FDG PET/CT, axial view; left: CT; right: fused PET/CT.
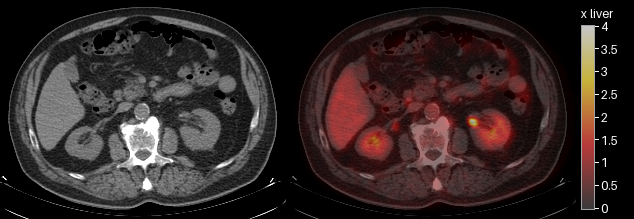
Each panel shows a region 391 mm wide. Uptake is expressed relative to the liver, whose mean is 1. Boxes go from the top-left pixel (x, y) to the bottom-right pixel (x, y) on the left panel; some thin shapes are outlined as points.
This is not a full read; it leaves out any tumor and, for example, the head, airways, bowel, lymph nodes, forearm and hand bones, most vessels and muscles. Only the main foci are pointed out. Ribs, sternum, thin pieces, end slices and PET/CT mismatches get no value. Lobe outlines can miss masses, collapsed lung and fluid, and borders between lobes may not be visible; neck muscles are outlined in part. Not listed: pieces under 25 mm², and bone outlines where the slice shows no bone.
Abdominal level.
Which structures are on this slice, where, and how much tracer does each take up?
| Structure | Location | Uptake |
|---|---|---|
| gallbladder | (63, 63) to (78, 81) | mean uptake 0.5 times the liver's |
| left kidney | (180, 109) to (219, 149) | mean uptake 1.3 times the liver's |
| right kidney | (65, 126) to (102, 158) | mean uptake 1.1 times the liver's |
| liver | (35, 62) to (84, 149) | mean uptake on this slice 1.0 times the whole liver's mean |
| pancreas | (124, 78) to (144, 99) | mean uptake 0.5 times the liver's |
| aorta | (134, 103) to (149, 119) | mean uptake 0.8 times the liver's |
| inferior vena cava | (117, 102) to (130, 111) | - |
| left deep back muscles | (151, 164) to (198, 193) | mean uptake 0.3 times the liver's |
| right deep back muscles | (90, 170) to (141, 196) | mean uptake 0.3 times the liver's |
| left psoas | (162, 128) to (176, 153) | mean uptake 0.2 times the liver's |
| right psoas | (108, 134) to (124, 159) | mean uptake 0.3 times the liver's |
| vertebrae (parts of two levels) | (118, 124) to (171, 168) and (143, 179) to (150, 189) | mean uptake 0.6 times the liver's |
| right ribs | (29, 130) to (37, 147) and (69, 173) to (82, 178) | - |
| left ribs | (251, 110) to (258, 127) and (217, 159) to (232, 167) | - |
Increased uptake in or close to the left kidney lies at (179, 118) to (187, 125); peak above 4 times the liver's mean, the top of the scale. Increased uptake in or close to the right kidney lies at (82, 137) to (87, 144); peak uptake 2.2 times the liver's mean.